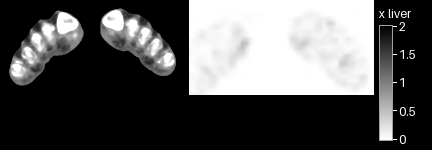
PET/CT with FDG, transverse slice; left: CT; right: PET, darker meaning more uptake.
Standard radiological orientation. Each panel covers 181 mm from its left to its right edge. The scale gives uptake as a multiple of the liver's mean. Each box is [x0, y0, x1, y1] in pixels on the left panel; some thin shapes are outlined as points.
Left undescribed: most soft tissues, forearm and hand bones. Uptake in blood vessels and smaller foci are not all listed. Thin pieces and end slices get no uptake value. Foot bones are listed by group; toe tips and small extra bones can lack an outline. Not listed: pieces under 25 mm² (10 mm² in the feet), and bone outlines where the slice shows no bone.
The slice passes through the ankles or feet.
Anatomy and uptake:
- Left metatarsal and toe bones: outline 115,10 120,13 125,24 133,19 140,28 146,28 150,38 142,42 140,35 131,35 125,24 119,30 106,26 104,17 and [163, 52, 172, 65] and [151, 39, 159, 52]
- Right metatarsal and toe bones: [57, 12, 76, 37] and [32, 24, 53, 48] and [13, 62, 22, 75] and [24, 47, 32, 60]